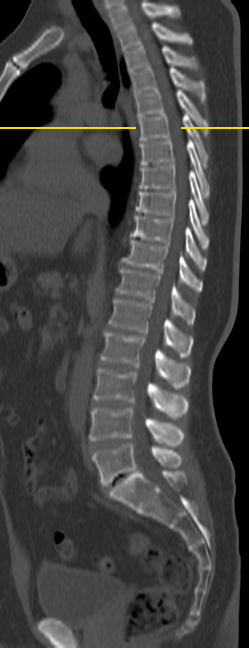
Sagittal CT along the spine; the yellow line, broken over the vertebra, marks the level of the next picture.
Level: T6.
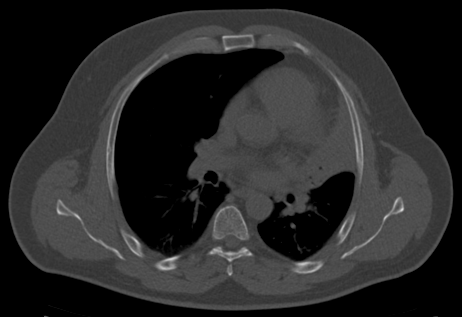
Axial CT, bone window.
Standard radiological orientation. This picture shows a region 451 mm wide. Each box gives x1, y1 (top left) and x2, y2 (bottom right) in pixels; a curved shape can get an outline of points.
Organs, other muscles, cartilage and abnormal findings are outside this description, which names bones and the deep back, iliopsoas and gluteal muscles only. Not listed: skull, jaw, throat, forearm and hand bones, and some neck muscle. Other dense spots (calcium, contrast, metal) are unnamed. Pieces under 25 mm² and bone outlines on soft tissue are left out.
On this slice:
Part of T5: x1=226 y1=264 x2=232 y2=274
T6 vertebra: x1=213 y1=206 x2=248 y2=240 and x1=208 y1=247 x2=252 y2=260
Left 4th rib: outline 336,78 349,95 358,119 362,144 359,183 353,122
Left 5th rib: x1=337 y1=215 x2=353 y2=245
Left 6th rib: x1=291 y1=261 x2=322 y2=272
Right 4th rib: outline 162,56 131,89 119,113 113,142 112,198 106,175 106,147 112,115 123,92
Right 5th rib: x1=122 y1=230 x2=144 y2=257
Right 6th rib: x1=156 y1=256 x2=179 y2=269
Sternum: x1=222 y1=34 x2=254 y2=50
Left scapula: outline 398,197 402,200 403,210 390,215 378,233 366,244 342,257 344,253 370,238 378,230 384,216
Right scapula: outline 58,200 80,217 86,229 95,238 116,249 122,257 93,240 77,218 59,214 56,210
Left deep back muscles: x1=236 y1=258 x2=275 y2=283
Right deep back muscles: x1=186 y1=256 x2=224 y2=280